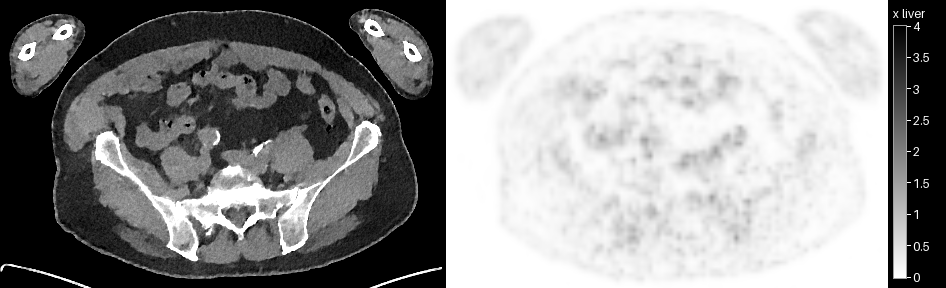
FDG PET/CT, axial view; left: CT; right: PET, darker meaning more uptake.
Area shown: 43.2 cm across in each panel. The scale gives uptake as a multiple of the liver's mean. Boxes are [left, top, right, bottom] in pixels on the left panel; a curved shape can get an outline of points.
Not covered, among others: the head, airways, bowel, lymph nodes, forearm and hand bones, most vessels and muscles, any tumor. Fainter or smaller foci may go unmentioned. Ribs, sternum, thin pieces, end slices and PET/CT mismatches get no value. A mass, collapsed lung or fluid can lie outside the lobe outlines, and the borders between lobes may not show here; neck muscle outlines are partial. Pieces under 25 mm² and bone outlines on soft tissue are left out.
Pelvis.
[{"structure": "left iliac artery", "location": "[253, 128, 300, 156]", "uptake": "mean uptake 0.9 times the liver's"}, {"structure": "right iliac artery", "location": "[198, 128, 220, 148]", "uptake": "mean uptake 0.6 times the liver's"}, {"structure": "left iliac vein", "location": "[223, 151, 268, 173]", "uptake": "mean uptake 0.8 times the liver's"}, {"structure": "right iliac vein", "location": "[196, 152, 211, 173]"}, {"structure": "left deep back muscles", "location": "[246, 225, 275, 257]", "uptake": "mean uptake 0.3 times the liver's"}, {"structure": "right deep back muscles", "location": "[201, 229, 237, 261]", "uptake": "mean uptake 0.3 times the liver's"}, {"structure": "left gluteus maximus", "location": "[313, 218, 354, 245]", "uptake": "mean uptake 0.2 times the liver's"}, {"structure": "right gluteus maximus", "location": "outline 116,226 137,232 165,249 168,254 155,256 135,247 116,231", "uptake": "mean uptake 0.3 times the liver's"}, {"structure": "left gluteus medius", "location": "[310, 152, 377, 227]", "uptake": "mean uptake 0.3 times the liver's"}, {"structure": "right gluteus medius", "location": "[92, 165, 166, 236]", "uptake": "mean uptake 0.2 times the liver's"}, {"structure": "left iliopsoas", "location": "[272, 131, 354, 182]", "uptake": "mean uptake 0.3 times the liver's"}, {"structure": "right iliopsoas", "location": "[122, 148, 197, 196]", "uptake": "mean uptake 0.2 times the liver's"}, {"structure": "left ilium", "location": "outline 363,119 372,120 378,127 375,147 322,186 307,216 306,241 295,250 283,253 279,220 296,201 299,188 324,180 342,166 353,149 356,125", "uptake": "mean uptake 0.6 times the liver's"}, {"structure": "right ilium", "location": "outline 105,130 117,134 121,158 126,166 154,196 172,200 178,213 195,229 198,240 195,261 168,247 167,223 144,191 132,179 96,158 96,136", "uptake": "mean uptake 0.6 times the liver's"}, {"structure": "sacrum", "location": "[176, 182, 296, 239]", "uptake": "mean uptake 0.5 times the liver's"}]